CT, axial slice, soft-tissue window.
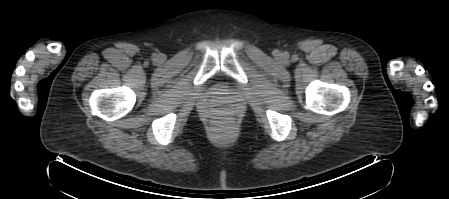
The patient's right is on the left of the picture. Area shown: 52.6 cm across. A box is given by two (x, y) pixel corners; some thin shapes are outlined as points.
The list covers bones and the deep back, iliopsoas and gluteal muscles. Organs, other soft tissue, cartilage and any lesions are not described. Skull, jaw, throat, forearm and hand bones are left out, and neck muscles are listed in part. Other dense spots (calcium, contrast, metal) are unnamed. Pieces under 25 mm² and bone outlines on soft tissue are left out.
Pelvic level.
On this slice:
- Left pubic bone: (221, 43)-(246, 85)
- Left ischium: (266, 110)-(291, 140)
- Right pubic bone: (194, 45)-(218, 85)
- Right ischium: (152, 113)-(175, 144)
- Left femur: (305, 80)-(351, 115)
- Right femur: (89, 86)-(135, 121)
- Left gluteus maximus: (255, 120)-(347, 169)
- Right gluteus maximus: (94, 124)-(194, 170)
- Left iliopsoas: (296, 63)-(315, 81)
- Right iliopsoas: (124, 65)-(144, 87)